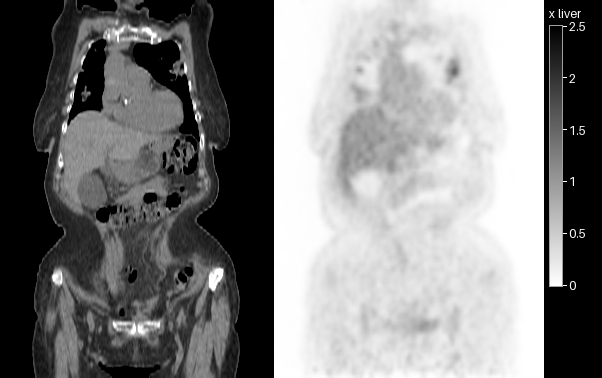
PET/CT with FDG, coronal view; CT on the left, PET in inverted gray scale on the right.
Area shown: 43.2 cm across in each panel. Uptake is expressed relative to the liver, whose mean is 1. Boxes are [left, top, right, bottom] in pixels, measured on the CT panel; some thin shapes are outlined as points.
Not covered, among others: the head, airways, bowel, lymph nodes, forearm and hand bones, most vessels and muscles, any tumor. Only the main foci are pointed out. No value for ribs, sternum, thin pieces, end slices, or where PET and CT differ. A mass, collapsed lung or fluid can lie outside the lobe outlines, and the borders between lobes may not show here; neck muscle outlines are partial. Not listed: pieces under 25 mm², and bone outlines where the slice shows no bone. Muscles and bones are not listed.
The plane lies in the front part of the trunk.
| Structure | Location | Uptake |
|---|---|---|
| bladder | [139, 319, 145, 321] | - |
| gallbladder | [78, 172, 105, 208] | about 0.3 x liver |
| liver | [64, 109, 157, 199] | mean uptake on this slice 0.9 times the whole liver's mean |
| lower lobe of the left lung | [189, 131, 196, 136] | - |
| upper lobe of the left lung | outline 139,44 148,44 149,47 157,47 158,44 174,44 177,47 178,55 171,59 171,65 168,69 168,83 172,87 184,87 184,90 188,91 185,102 190,103 197,133 194,130 180,130 184,124 184,112 186,111 183,100 178,93 170,90 170,87 166,86 165,83 159,83 154,75 151,74 150,69 146,68 144,61 136,61 134,47 138,47 | about 0.2 x liver |
| stomach with its contents | [114, 137, 173, 183] | about 0.6 x liver |
| heart muscle | [144, 91, 183, 130] | about 0.6 x liver |
| right atrium | [102, 87, 122, 118] | about 0.8 x liver |
| left ventricle | [156, 97, 179, 124] | about 0.6 x liver |
| right ventricle | [118, 84, 164, 130] | about 0.7 x liver |
| aorta | [105, 53, 131, 99] | about 0.7 x liver |
| left external iliac or femoral artery | [181, 312, 185, 324] | - |
| right femoral artery | [87, 312, 92, 327] | - |
| pulmonary artery | [128, 66, 148, 83] | about 0.7 x liver |
Focal uptake in the chest, left of the midline, next to a left rib, at [178, 69, 182, 74]: up to 1.5 x liver.